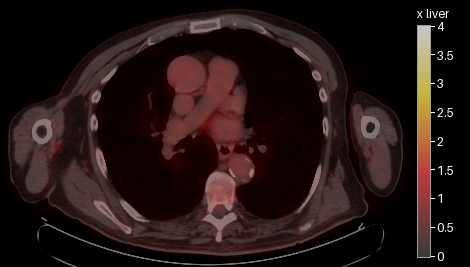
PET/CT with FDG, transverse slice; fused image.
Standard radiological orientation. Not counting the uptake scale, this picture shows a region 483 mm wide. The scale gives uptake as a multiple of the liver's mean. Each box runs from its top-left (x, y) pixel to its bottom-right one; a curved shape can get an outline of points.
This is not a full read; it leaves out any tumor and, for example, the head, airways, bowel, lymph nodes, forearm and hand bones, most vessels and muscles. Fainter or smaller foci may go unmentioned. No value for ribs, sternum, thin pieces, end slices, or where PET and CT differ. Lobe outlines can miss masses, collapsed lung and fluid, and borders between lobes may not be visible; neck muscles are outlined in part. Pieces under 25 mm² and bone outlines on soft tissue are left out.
Chest.
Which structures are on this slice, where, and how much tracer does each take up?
Anatomy and uptake:
- Lower lobe of the left lung: (234, 144) to (317, 217); about 0.2 x liver
- Lower lobe of the right lung: (103, 136) to (217, 218); about 0.2 x liver
- Middle lobe of the right lung: (99, 100) to (171, 148); about 0.2 x liver
- Upper lobe of the left lung: (200, 29) to (322, 160); about 0.1 x liver
- Upper lobe of the right lung: outline (194, 35) (200, 36) (199, 42) (189, 52) (173, 57) (164, 71) (166, 83) (173, 90) (171, 102) (169, 99) (160, 104) (140, 101) (119, 103) (114, 107) (107, 125) (99, 131) (97, 107) (106, 84) (115, 72) (142, 50) (161, 41); about 0.1 x liver
- Left atrium: (217, 122) to (226, 129)
- Aorta: (168, 55) to (204, 92) and (228, 153) to (254, 183); about 0.7 x liver
- Pulmonary artery: outline (214, 58) (230, 61) (236, 66) (236, 74) (229, 90) (194, 129) (181, 138) (172, 139) (171, 131) (201, 97) (208, 65); about 0.7 x liver
- Left paraspinal muscles: (225, 223) to (257, 237); about 0.3 x liver
- Right paraspinal muscles: (179, 223) to (215, 238); about 0.3 x liver
- Left humerus: (361, 116) to (378, 138); about 0.1 x liver
- Right humerus: (32, 119) to (51, 143); about 0.2 x liver
- Left scapula: (301, 223) to (310, 229)
- Right scapula: outline (96, 200) (102, 201) (115, 218) (130, 229) (130, 232) (126, 232) (103, 213) (96, 206)
- Sternum: (190, 19) to (219, 32)
- Vertebrae (parts of two levels): (205, 174) to (234, 212) and (204, 213) to (235, 230) and (216, 232) to (220, 240); about 0.7 x liver
- Right ribs: (102, 68) to (116, 83) and (92, 91) to (99, 103) and (91, 115) to (97, 131) and (96, 150) to (106, 177) and (121, 202) to (147, 221)
- Left ribs: (294, 48) to (310, 61) and (312, 71) to (320, 81) and (319, 89) to (326, 102) and (323, 118) to (327, 136) and (304, 167) to (319, 204)